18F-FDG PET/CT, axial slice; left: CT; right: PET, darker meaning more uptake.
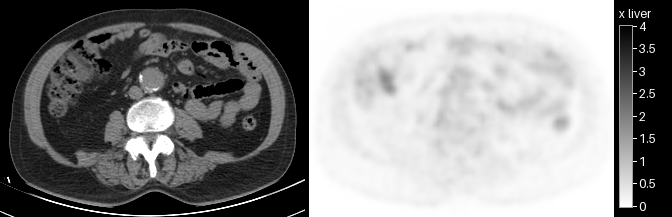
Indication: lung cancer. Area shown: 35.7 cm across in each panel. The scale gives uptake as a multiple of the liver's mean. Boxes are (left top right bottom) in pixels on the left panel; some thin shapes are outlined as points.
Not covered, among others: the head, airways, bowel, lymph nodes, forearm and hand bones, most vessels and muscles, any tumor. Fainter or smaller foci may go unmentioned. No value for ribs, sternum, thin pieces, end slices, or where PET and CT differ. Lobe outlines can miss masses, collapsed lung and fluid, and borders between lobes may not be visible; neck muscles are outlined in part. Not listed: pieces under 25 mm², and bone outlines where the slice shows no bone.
The slice passes through the abdomen.
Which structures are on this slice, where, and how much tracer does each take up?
Aorta, (140 67 163 92), mean uptake 0.8 times the liver's. Inferior vena cava: (128 86 142 98). The left deep back muscles are at (159 152 207 185), mean uptake 0.3 times the liver's. The right deep back muscles are at (97 154 147 187), mean uptake 0.3 times the liver's. Left psoas (177 111 199 139): mean uptake 0.4 times the liver's. The right psoas is at (105 112 124 142), mean uptake 0.4 times the liver's. The vertebrae (parts of two levels) are at (127 99 172 131) and (161 136 173 151) and outline 159,139 168,147 169,152 160,151 155,156 155,174 151,176 150,165 144,155 139,152 134,158 134,152 126,146 133,148 142,142 151,151 and (128 140 136 147), mean uptake 0.7 times the liver's.